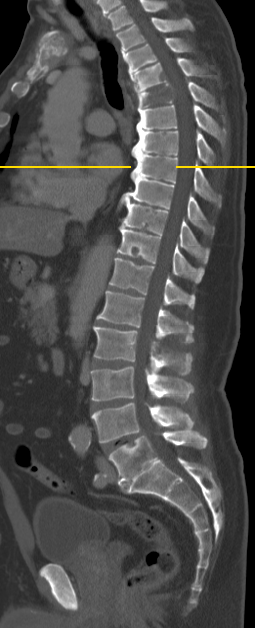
The yellow line on this side view shows where the following axial slice lies.
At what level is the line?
The line runs through the body of T8.
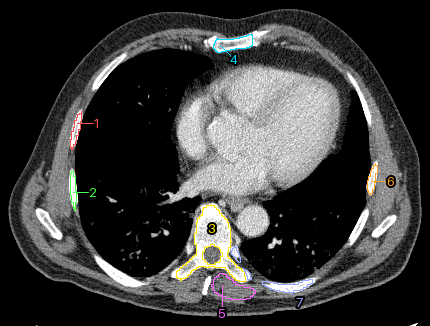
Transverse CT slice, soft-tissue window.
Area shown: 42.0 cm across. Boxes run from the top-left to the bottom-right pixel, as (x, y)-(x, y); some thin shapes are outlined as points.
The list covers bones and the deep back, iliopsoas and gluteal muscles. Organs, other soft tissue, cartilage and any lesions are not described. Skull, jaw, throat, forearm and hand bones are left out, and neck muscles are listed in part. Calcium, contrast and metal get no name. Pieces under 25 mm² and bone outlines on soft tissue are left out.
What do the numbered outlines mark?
1: right rib 6
2: right rib 7
3: T8
4: sternum
5: left paraspinal muscles
6: left rib 6
7: left rib 8
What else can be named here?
Part of T7: (203, 276)-(210, 294)
Left rib 5: (350, 77)-(370, 124)
Left rib 7: (348, 210)-(367, 246)
Right rib 5: (93, 56)-(124, 90)
Right rib 8: outline (97, 259) (103, 260) (114, 270) (120, 271) (128, 277) (148, 282) (138, 286) (122, 284) (113, 278) and (186, 246)-(192, 255)
Left scapula: (372, 215)-(395, 237)
Right scapula: (36, 208)-(61, 238)
Right paraspinal muscles: (164, 271)-(203, 296)